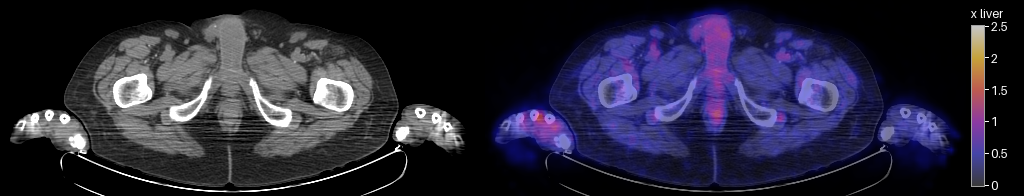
PET/CT with FDG, axial view; left: CT; right: fused PET/CT.
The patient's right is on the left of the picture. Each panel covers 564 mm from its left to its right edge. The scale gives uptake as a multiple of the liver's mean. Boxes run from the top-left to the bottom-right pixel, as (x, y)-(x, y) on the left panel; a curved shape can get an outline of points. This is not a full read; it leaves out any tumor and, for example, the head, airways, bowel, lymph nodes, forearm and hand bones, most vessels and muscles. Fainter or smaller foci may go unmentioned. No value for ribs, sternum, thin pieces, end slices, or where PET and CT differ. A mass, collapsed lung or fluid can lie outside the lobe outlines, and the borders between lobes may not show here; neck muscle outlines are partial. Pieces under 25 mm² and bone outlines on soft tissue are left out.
The slice passes through the pelvis.
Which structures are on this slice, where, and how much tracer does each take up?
Outlined structures:
Left gluteus maximus: (257, 118)-(350, 156); mean uptake 0.4 times the liver's
Right gluteus maximus: (114, 114)-(201, 155); mean uptake 0.4 times the liver's
Left iliopsoas: (313, 69)-(324, 79)
Left inferior pubic (ischiopubic) ramus and ischium: outline (250, 79) (256, 83) (260, 95) (269, 103) (290, 110) (291, 118) (287, 126) (275, 126) (265, 119) (249, 84); mean uptake 0.3 times the liver's
Right inferior pubic (ischiopubic) ramus and ischium: outline (209, 78) (209, 87) (197, 112) (185, 121) (172, 119) (170, 108) (195, 99); mean uptake 0.4 times the liver's
Left femur: (314, 77)-(354, 112); mean uptake 0.4 times the liver's
Right femur: (112, 73)-(151, 108); mean uptake 0.4 times the liver's